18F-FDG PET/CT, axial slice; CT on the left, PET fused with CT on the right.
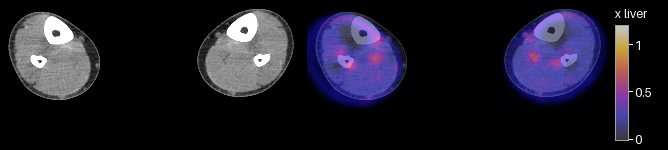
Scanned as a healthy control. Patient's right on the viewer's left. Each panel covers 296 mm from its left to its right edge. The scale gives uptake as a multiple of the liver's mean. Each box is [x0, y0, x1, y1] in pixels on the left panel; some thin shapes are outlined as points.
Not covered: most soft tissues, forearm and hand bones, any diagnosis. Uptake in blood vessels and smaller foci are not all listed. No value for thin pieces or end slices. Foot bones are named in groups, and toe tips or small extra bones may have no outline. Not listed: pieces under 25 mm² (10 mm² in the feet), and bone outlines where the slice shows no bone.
The slice passes through the lower legs.
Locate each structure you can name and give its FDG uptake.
On this slice:
- Left fibula: [254, 54, 269, 66]
- Right fibula: [30, 55, 46, 67]
- Left tibia: [227, 13, 257, 41]; mean uptake 0.1 times the liver's
- Right tibia: [44, 16, 73, 44]; mean uptake 0.3 times the liver's